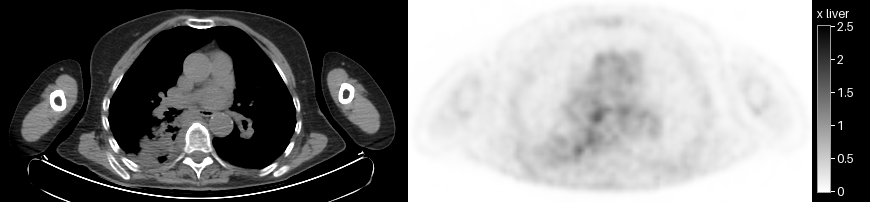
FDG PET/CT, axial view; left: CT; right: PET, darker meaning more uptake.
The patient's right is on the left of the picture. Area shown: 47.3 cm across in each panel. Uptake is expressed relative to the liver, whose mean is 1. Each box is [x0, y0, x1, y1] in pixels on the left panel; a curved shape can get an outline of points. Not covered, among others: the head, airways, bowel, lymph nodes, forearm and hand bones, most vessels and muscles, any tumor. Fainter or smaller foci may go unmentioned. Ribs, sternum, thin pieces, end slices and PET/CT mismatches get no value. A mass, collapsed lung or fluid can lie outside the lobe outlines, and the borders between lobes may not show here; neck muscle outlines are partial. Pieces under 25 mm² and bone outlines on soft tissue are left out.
Thoracic level.
Left lower lobe, [213, 124, 290, 168] and [242, 121, 247, 128], mean uptake 0.3 times the liver's. Right lower lobe, [109, 111, 179, 164], mean uptake 0.6 times the liver's. The right middle lobe is at [132, 97, 159, 112]. Left upper lobe, [209, 26, 295, 135], mean uptake 0.2 times the liver's. The right upper lobe is at [109, 26, 212, 121], mean uptake 0.2 times the liver's. Left atrium: [204, 94, 218, 105]. Aorta [184, 53, 209, 80] and [209, 112, 232, 137]: mean uptake 0.8 times the liver's. Pulmonary artery, [211, 53, 231, 81] and [169, 97, 186, 106], mean uptake 0.7 times the liver's. The left deep back muscles are at [202, 166, 228, 180], mean uptake 0.4 times the liver's. The right deep back muscles are at [167, 166, 194, 179], mean uptake 0.5 times the liver's. The left humerus is at [339, 83, 353, 103], mean uptake 0.2 times the liver's. Right humerus [50, 90, 66, 110]: mean uptake 0.2 times the liver's. Left scapula: [274, 166, 288, 175]. The right scapula is at [107, 153, 129, 178]. The sternum is at [187, 19, 212, 28]. Vertebra [185, 124, 210, 152] and [183, 159, 211, 175]: mean uptake 0.8 times the liver's. The right ribs are at [113, 76, 121, 90] and [103, 99, 108, 110] and [103, 118, 108, 130] and [110, 139, 119, 152] and [165, 152, 184, 167] and [123, 159, 138, 170]. Left ribs: [275, 64, 287, 83] and [294, 98, 299, 111] and [295, 122, 300, 133] and [285, 143, 293, 156] and [211, 149, 228, 167] and [259, 164, 275, 175].
A focus of increased uptake lies in the chest, near the midline, at [186, 112, 192, 121]; peak uptake 1.6 times the liver's mean.